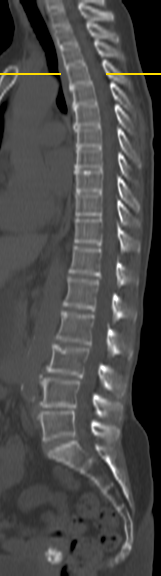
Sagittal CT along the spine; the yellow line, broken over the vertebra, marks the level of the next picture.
The slice is at T4.
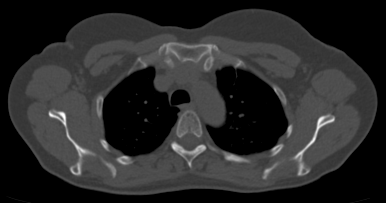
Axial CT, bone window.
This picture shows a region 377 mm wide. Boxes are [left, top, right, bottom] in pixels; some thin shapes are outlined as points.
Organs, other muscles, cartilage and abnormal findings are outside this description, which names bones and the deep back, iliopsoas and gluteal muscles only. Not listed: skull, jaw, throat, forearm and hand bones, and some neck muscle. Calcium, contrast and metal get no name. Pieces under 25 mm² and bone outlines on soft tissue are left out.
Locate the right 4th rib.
At [116, 156, 132, 164].
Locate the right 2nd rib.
At [96, 95, 101, 118].
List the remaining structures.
Left clavicle: [203, 57, 213, 69]
Left 4th rib: [270, 145, 282, 156]
Right clavicle: [166, 58, 173, 65]
Left scapula: outline 326,114 332,115 334,120 320,128 315,141 302,155 308,171 298,175 295,164 290,160 280,163 265,178 266,169 280,158 296,154 308,143 318,118
Left 5th rib: [206, 142, 247, 162]
Right scapula: outline 53,109 64,112 68,133 77,144 113,165 113,175 95,156 84,160 80,174 71,171 78,161 78,153 67,138 62,123 49,116 49,111
Left 2nd rib: [273, 86, 285, 104]
Left 3rd rib: [287, 125, 291, 136]
Right deep back muscles: [155, 154, 185, 173]
Right 1st rib: [129, 59, 146, 73]
Right 3rd rib: [101, 140, 109, 150]
Sternum: [163, 42, 214, 62]
T4 vertebra: [176, 111, 202, 138] and [172, 145, 205, 165]
Left deep back muscles: [195, 154, 223, 173]
Left 1st rib: [235, 60, 245, 67]